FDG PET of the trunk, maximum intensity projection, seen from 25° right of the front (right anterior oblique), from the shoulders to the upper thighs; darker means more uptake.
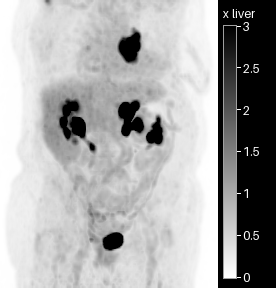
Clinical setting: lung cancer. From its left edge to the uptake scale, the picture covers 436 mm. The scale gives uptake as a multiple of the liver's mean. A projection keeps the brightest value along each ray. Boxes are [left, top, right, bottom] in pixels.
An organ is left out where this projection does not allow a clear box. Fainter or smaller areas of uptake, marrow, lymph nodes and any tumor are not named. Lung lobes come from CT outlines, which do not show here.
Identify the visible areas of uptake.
| Structure | Location | Uptake |
|---|---|---|
| heart | [95, 47, 171, 85] | peak uptake 1.1 times the liver's mean |
| liver | [40, 79, 148, 168] | projected value about 1.1 x the liver's mean |
| right kidney | [51, 94, 88, 150] | peak over 3 x liver, where the scale ends |
| left kidney | [111, 99, 167, 148] | peak over 3 x liver, where the scale ends |
| urinary bladder | [88, 232, 125, 250] | peak over 3 x liver, where the scale ends |
An area of increased uptake lies in the chest, left of the midline, covering [116, 28, 141, 64]; peak over 3 x liver, where the scale ends.
Further increased uptake at [88, 142, 96, 150] (peak over 3 x liver, where the scale ends) lies outside the named organs, though on this projection it may overlap them.